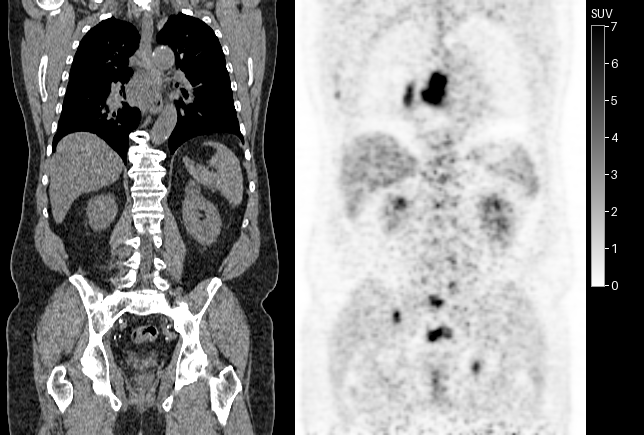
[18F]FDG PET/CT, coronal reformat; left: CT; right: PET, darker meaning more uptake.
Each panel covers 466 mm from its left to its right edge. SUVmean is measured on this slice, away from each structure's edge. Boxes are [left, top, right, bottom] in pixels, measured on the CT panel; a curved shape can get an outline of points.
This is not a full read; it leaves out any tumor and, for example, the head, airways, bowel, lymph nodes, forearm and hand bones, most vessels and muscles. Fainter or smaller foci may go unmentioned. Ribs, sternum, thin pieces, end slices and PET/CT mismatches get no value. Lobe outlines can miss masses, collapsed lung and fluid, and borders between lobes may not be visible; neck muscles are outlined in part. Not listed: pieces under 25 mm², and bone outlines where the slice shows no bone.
The plane lies in the back part of the trunk.
Anatomy and uptake:
- Left kidney: [182, 189, 220, 243]; mean SUV 2.9
- Right kidney: [87, 195, 117, 230]; mean SUV 2.8
- Liver: [48, 131, 122, 222]; mean SUV 2.2
- Lower lobe of the left lung: [168, 66, 242, 153]; mean SUV 0.5
- Lower lobe of the right lung: [52, 71, 139, 162]; mean SUV 0.5
- Middle lobe of the right lung: [78, 81, 89, 81]
- Upper lobe of the left lung: [157, 13, 224, 70]; mean SUV 0.5
- Upper lobe of the right lung: [69, 17, 138, 81]; mean SUV 0.6
- Spleen: [184, 141, 242, 205]; mean SUV 1.7
- Aorta: [151, 103, 177, 143] and [153, 47, 174, 68]; mean SUV 1.4
- Pulmonary artery: [177, 73, 189, 87]
- Left gluteus medius: [208, 287, 247, 363]; mean SUV 1.2
- Right gluteus medius: [38, 281, 81, 372]; mean SUV 1.3
- Left gluteus minimus: [199, 322, 218, 363]; mean SUV 1.1
- Right gluteus minimus: outline 83,328 87,330 86,346 75,363 67,365 80,342
- Left psoas muscle: [163, 208, 183, 271]; mean SUV 1.3
- Left iliacus muscle: [187, 289, 203, 306]; mean SUV 1.2
- Right psoas muscle: [113, 202, 130, 237]; mean SUV 1.2
- Left iliac bone and acetabulum: outline 212,277 218,277 220,284 197,324 197,340 206,356 206,361 195,366 197,378 194,381 182,385 178,391 175,391 176,366 179,351 182,348 182,334 175,329 176,324 181,318 184,304 193,315 203,305 207,297 207,287; mean SUV 1.2 away from the focus
- Left ischiopubic ramus and ischium: [162, 396, 172, 411]; mean SUV 1.0
- Right iliac bone, acetabulum and ischium: outline 74,274 79,274 83,277 92,291 101,292 101,305 105,311 105,321 108,322 108,329 101,336 101,346 108,362 110,391 120,401 120,406 117,410 111,408 108,396 95,393 92,387 92,379 83,370 81,358 90,342 90,324 88,323 88,313 82,298 69,278; mean SUV 1.1 away from the focus
- Sacrum: [102, 289, 183, 325]; mean SUV 1.4 away from the focus
- Right clavicle: [95, 0, 101, 3]
- Left femur: [189, 358, 240, 425]; mean SUV 0.8
- Right femur: [47, 366, 72, 411]; mean SUV 0.9
- Right humerus: [37, 0, 63, 8]; mean SUV 1.0
- Left scapula: [248, 58, 252, 83]
- Right scapula: [38, 56, 46, 100] and [49, 9, 59, 16]; mean SUV 1.6
- Vertebrae (parts of 9 levels): [134, 0, 150, 8] and outline 130,135 138,139 148,139 145,142 148,147 153,150 160,150 164,155 157,151 137,151 136,149 132,155 128,155 130,146 137,146 139,143 131,138 and [128, 154, 164, 171] and [129, 172, 166, 190] and [132, 193, 164, 211] and [134, 214, 162, 231] and [125, 236, 138, 246] and [153, 236, 161, 246] and [124, 251, 138, 267] and [154, 257, 164, 269] and [111, 270, 134, 288] and [153, 272, 169, 290] and [144, 289, 154, 291]; mean SUV 2.2
- Right ribs: [100, 13, 110, 20] and [82, 26, 89, 31] and [73, 41, 77, 48] and [66, 56, 72, 63] and [62, 71, 67, 80] and [59, 88, 64, 95] and [56, 105, 61, 111] and [52, 122, 56, 132] and [47, 144, 50, 155] and [43, 176, 46, 183] and [43, 208, 46, 216]
- Left ribs: [182, 9, 191, 14] and [202, 17, 209, 21] and [214, 30, 220, 36] and [222, 47, 228, 53] and [226, 64, 231, 72] and [231, 82, 235, 89] and [234, 101, 239, 111] and [240, 124, 244, 134] and [245, 150, 249, 158] and [249, 182, 253, 190] and [243, 219, 247, 226]
On PET there is increased uptake at [190, 199, 204, 211] and [200, 219, 210, 228], in or next to the left kidney (highest among them: SUV up to 5.8 here). On PET there is increased uptake at [99, 199, 109, 209], in or next to the right kidney (SUV up to 6.3 here).
An area of increased uptake lies in the chest, near the midline, covering [124, 69, 153, 106]; peak above the display maximum of SUV 7. Focal uptake in the sacrum, at [134, 296, 147, 306]: peak above the display maximum of SUV 7. A focus of increased uptake lies in the right iliac bone, at [98, 311, 104, 321]; peak above the display maximum of SUV 7. There is a focus of increased uptake in the chest, right of the midline, next to the lower lobe of the right lung (SUV up to 6.7 here), at [108, 82, 118, 106]. Focal uptake in the left pelvic bone around the acetabulum, at [178, 362, 183, 370]: SUV up to 5.8 here.
Further areas of uptake in the abdomen or pelvis: [132, 326, 155, 340] and [138, 379, 141, 383]; brightest of these: peak above the display maximum of SUV 7.